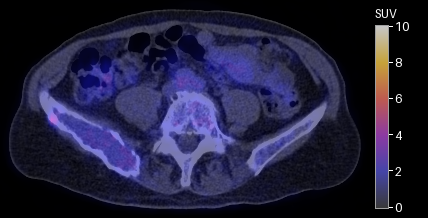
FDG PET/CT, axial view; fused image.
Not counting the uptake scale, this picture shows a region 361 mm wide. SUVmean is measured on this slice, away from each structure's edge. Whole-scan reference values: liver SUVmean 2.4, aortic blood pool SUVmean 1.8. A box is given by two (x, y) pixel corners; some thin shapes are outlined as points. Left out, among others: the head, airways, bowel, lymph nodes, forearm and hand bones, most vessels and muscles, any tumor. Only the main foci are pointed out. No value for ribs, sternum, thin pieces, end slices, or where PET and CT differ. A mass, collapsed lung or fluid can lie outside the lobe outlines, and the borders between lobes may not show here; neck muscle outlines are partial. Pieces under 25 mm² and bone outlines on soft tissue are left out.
Lower abdomen, at the iliac crests.
Left common iliac artery: (192, 76)-(205, 88). Right common iliac artery at (175, 69)-(194, 82). Left common iliac vein: (180, 84)-(191, 89). Right common iliac vein at (161, 81)-(177, 95). Left deep back muscles (195, 160)-(244, 194): SUVmean 0.9. Right deep back muscles (141, 155)-(179, 192): SUVmean 0.8. Left gluteus medius: (278, 141)-(305, 159). Right gluteus medius: (55, 130)-(76, 148). Left psoas, (223, 90)-(257, 126), SUVmean 0.9. Right psoas, (115, 87)-(159, 126), SUVmean 1.0. The left ilium is at outline (323, 103) (324, 114) (310, 131) (278, 151) (257, 174) (249, 168) (246, 161) (258, 144) (281, 135), SUVmean 1.5. Right ilium, outline (41, 89) (47, 90) (55, 101) (68, 109) (100, 124) (104, 130) (117, 133) (125, 148) (133, 150) (139, 158) (139, 174) (126, 177) (108, 168) (100, 157) (84, 149) (71, 132) (51, 122) (38, 98), SUVmean 2.1. The vertebra is at (157, 92)-(233, 185), SUVmean 2.0.